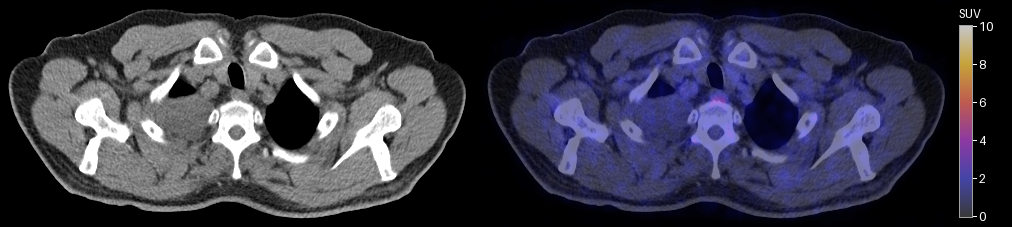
PET/CT with FDG, axial view; left: CT; right: fused PET/CT.
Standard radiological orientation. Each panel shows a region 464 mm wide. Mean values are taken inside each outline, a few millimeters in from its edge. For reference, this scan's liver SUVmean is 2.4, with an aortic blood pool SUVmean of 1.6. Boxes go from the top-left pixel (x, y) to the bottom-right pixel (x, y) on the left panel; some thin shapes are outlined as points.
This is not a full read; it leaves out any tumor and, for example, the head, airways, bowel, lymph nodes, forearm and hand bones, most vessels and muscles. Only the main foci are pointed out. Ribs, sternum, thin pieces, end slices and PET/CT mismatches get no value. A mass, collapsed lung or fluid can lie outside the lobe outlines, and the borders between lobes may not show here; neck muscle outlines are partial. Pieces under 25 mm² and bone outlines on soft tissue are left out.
The slice passes through the thoracic inlet.
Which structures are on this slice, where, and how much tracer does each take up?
Outlined structures:
- Left upper lobe: (266, 83) to (317, 146); SUVmean 0.6, well below the liver
- Left thyroid lobe: (243, 64) to (260, 88); SUVmean 1.7, below the liver
- Right thyroid lobe: (214, 58) to (235, 83)
- Left deep back muscles: (243, 147) to (272, 177); SUVmean 0.8
- Right deep back muscles: (200, 144) to (231, 173); SUVmean 0.9
- Left clavicle: (249, 42) to (280, 67); SUVmean 1.5
- Right clavicle: (192, 38) to (221, 63); SUVmean 1.6
- Right humerus: (79, 96) to (95, 102)
- Left scapula: (343, 104) to (400, 180); SUVmean 1.4
- Right scapula: (75, 99) to (133, 173); SUVmean 1.4
- Vertebrae (parts of two levels): (220, 101) to (252, 111) and outline (250, 112) (252, 128) (260, 139) (240, 150) (237, 157) (239, 177) (235, 177) (232, 150) (222, 142) (213, 142) (212, 137) (218, 131) (221, 117) (243, 117); SUVmean 1.7
- Right ribs: (150, 70) to (177, 102) and (209, 111) to (217, 123) and (143, 121) to (163, 142)
- Left ribs: (293, 75) to (319, 102) and (255, 113) to (261, 122) and (317, 113) to (337, 137) and (274, 150) to (305, 162)